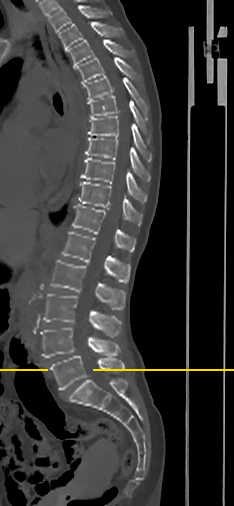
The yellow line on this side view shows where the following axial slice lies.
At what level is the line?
The slice is at L5.
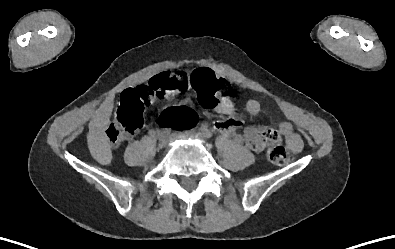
Transverse CT slice, soft-tissue window.
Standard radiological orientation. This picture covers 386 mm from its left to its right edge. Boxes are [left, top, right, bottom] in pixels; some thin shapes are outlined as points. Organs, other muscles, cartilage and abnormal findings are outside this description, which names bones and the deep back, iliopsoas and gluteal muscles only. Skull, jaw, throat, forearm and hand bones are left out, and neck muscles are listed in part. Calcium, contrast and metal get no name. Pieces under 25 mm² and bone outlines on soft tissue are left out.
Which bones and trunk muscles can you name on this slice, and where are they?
| Structure | Location |
|---|---|
| L5 vertebra | [146, 141, 228, 181] and outline 203,179 213,187 216,194 206,192 202,197 194,198 191,201 190,215 186,212 188,201 185,198 183,200 170,192 162,192 171,181 186,195 194,195 |
| left ilium | outline 311,153 310,163 274,184 253,214 244,211 241,204 244,185 249,179 271,175 |
| right ilium | outline 62,150 112,178 130,182 130,211 120,214 108,190 90,175 72,168 |
| left deep back muscles | [196, 197, 241, 230] |
| right deep back muscles | [134, 191, 184, 230] |
| right gluteus medius | [87, 177, 104, 190] |
| left psoas | [216, 136, 252, 167] |
| right psoas | [125, 136, 156, 166] |